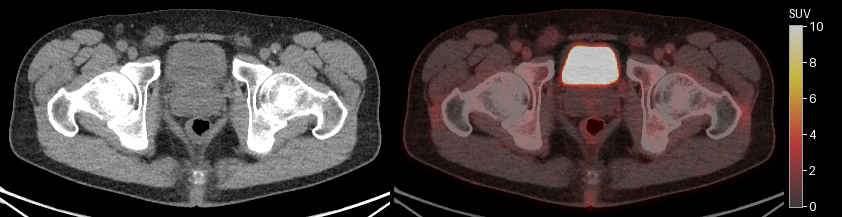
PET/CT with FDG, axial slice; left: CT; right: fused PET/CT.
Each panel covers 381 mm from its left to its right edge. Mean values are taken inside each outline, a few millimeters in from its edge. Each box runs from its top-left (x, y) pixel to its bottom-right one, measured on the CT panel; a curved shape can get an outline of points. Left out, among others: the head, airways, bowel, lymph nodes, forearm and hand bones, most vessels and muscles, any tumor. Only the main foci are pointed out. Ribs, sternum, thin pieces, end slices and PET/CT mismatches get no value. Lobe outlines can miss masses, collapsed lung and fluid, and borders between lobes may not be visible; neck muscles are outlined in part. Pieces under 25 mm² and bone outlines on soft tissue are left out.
The slice passes through the pelvis.
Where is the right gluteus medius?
At (37, 83) to (49, 99).
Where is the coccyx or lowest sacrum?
At (194, 171) to (203, 182).
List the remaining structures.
Right femur: (47, 71) to (135, 135); SUVmean about 0.6
Left acetabulum, superior pubic ramus and ischium: (233, 59) to (286, 153); SUVmean about 1.0
Left external iliac or femoral artery: (270, 43) to (280, 52)
Left femur: (260, 72) to (346, 138); SUVmean about 0.6
Left iliopsoas: (281, 45) to (307, 71); SUVmean about 0.7
Left external iliac or femoral vein: (259, 48) to (270, 58)
Urinary bladder: (165, 42) to (226, 92); peak over SUV 10, where the scale ends
Right acetabulum, superior pubic ramus and ischium: (107, 61) to (159, 149); SUVmean about 1.1
Left gluteus maximus: (219, 137) to (351, 187); SUVmean about 0.6
Right external iliac or femoral vein: (127, 47) to (136, 58)
Right gluteus maximus: (42, 133) to (172, 186); SUVmean about 0.5
Right external iliac or femoral artery: (117, 41) to (126, 50)
Right iliopsoas: (91, 44) to (118, 64); SUVmean about 0.6